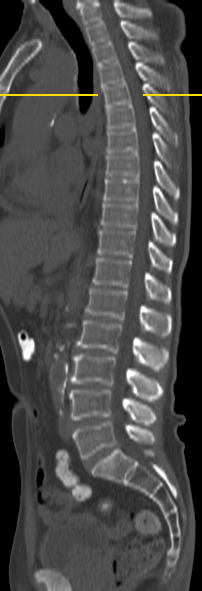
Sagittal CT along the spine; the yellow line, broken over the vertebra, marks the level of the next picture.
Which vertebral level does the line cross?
The line crosses the T5 vertebral body.
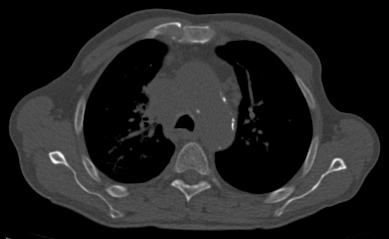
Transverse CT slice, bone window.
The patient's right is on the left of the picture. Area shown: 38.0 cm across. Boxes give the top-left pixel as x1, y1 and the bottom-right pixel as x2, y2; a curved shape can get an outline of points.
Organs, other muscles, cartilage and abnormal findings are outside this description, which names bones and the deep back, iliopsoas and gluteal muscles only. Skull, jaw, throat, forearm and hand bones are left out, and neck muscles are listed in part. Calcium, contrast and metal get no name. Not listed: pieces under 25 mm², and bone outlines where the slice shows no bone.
| Structure | Location |
|---|---|
| T5 vertebra | x1=176 y1=142 x2=208 y2=174 and x1=171 y1=179 x2=210 y2=200 |
| left 3rd rib | x1=296 y1=76 x2=315 y2=108 |
| left 4th rib | x1=303 y1=138 x2=316 y2=175 |
| left 5th rib | x1=265 y1=187 x2=293 y2=201 |
| right 3rd rib | x1=75 y1=99 x2=84 y2=134 |
| right 4th rib | x1=83 y1=156 x2=99 y2=180 |
| right 5th rib | x1=106 y1=186 x2=128 y2=197 |
| sternum | x1=177 y1=26 x2=213 y2=43 |
| left scapula | outline 334,158 340,158 345,168 326,174 313,190 290,201 280,214 275,215 276,210 289,198 309,190 |
| right scapula | outline 56,150 64,155 84,187 101,195 122,214 113,217 107,203 98,195 83,189 67,166 53,163 49,153 |
| left deep back muscles | x1=192 y1=192 x2=230 y2=214 |
| right deep back muscles | x1=151 y1=189 x2=184 y2=212 |